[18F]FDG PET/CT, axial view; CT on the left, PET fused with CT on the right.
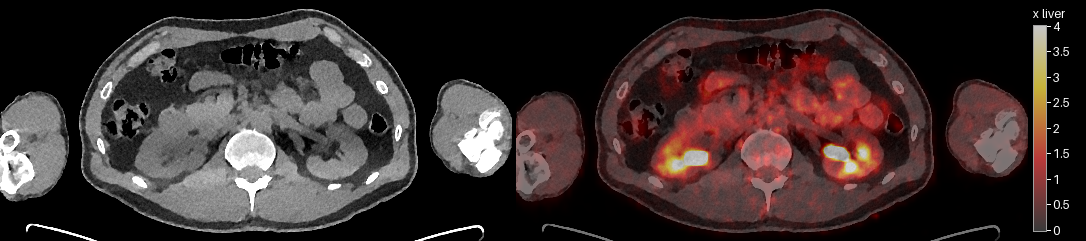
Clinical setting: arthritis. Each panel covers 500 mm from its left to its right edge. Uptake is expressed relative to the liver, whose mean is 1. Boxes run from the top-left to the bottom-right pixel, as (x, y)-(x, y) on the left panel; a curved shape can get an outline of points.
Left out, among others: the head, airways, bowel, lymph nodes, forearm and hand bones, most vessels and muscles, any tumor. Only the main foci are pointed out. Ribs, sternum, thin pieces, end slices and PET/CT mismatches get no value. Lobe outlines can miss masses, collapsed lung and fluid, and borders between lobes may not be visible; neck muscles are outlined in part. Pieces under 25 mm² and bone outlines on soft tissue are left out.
The slice passes through the abdomen.
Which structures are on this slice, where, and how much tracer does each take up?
Anatomy and uptake:
- Left kidney: (307, 129)-(367, 178); mean uptake 2.0 times the liver's
- Right kidney: (135, 129)-(201, 177); mean uptake 2.1 times the liver's
- Pancreas: (186, 99)-(232, 121); mean uptake 0.9 times the liver's
- Aorta: (249, 110)-(271, 129); mean uptake 1.0 times the liver's
- Inferior vena cava: (212, 115)-(234, 129)
- Left deep back muscles: (258, 185)-(347, 218); mean uptake 0.3 times the liver's
- Right deep back muscles: (164, 187)-(247, 218); mean uptake 0.3 times the liver's
- Left psoas: (277, 150)-(293, 172)
- Right psoas: (208, 150)-(225, 175); mean uptake 0.3 times the liver's
- Left humerus: outline (497, 122) (503, 127) (501, 134) (492, 138) (493, 144) (479, 149) (475, 161) (470, 160) (459, 146) (461, 141) (476, 142) (482, 132); mean uptake 0.1 times the liver's
- Vertebra: (226, 133)-(275, 169) and outline (239, 179) (249, 184) (254, 184) (261, 179) (266, 181) (266, 186) (255, 192) (252, 212) (249, 210) (249, 193) (236, 183); mean uptake 0.9 times the liver's
- Right ribs: (101, 82)-(111, 98) and (97, 139)-(103, 153) and (132, 177)-(146, 187)
- Left ribs: (358, 54)-(371, 66) and (377, 80)-(387, 93) and (395, 125)-(400, 139) and (366, 172)-(377, 183) and (328, 184)-(339, 189)
Increased uptake in or close to the left kidney lies at (306, 144)-(357, 175); peak above 4 times the liver's mean, the top of the scale. Increased uptake in or close to the right kidney lies at (142, 145)-(192, 173); peak above 4 times the liver's mean, the top of the scale.